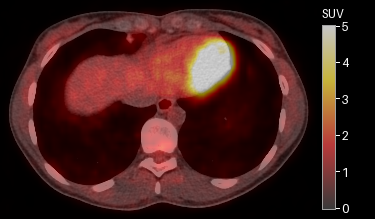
PET/CT with FDG, axial view; fused image.
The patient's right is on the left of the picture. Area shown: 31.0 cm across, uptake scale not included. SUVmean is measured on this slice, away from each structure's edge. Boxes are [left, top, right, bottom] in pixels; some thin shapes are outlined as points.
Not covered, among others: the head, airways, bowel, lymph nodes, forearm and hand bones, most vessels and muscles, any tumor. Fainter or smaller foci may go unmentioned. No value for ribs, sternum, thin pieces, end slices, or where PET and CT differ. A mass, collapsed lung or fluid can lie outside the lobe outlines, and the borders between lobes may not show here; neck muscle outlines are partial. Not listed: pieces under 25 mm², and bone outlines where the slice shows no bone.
Level of the lung bases and upper abdomen.
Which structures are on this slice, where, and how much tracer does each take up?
[{"structure": "liver", "location": "[70, 59, 143, 109]", "uptake": "SUVmean about 1.6"}, {"structure": "left lower lobe", "location": "[178, 56, 280, 176]", "uptake": "SUVmean about 0.5"}, {"structure": "right lower lobe", "location": "[33, 56, 156, 184]", "uptake": "SUVmean about 0.5"}, {"structure": "right middle lobe", "location": "[55, 30, 143, 55]", "uptake": "SUVmean about 0.4"}, {"structure": "left upper lobe", "location": "[221, 33, 263, 65]"}, {"structure": "myocardium", "location": "[184, 39, 229, 92]", "uptake": "peak over SUV 5, where the scale ends"}, {"structure": "left ventricle", "location": "[203, 43, 225, 75]", "uptake": "over SUV 5, where the scale ends"}, {"structure": "right ventricle", "location": "[155, 36, 209, 85]", "uptake": "SUVmean about 2.0"}, {"structure": "aorta", "location": "[167, 106, 185, 125]", "uptake": "SUVmean about 0.9"}, {"structure": "inferior vena cava", "location": "[124, 83, 156, 107]", "uptake": "SUVmean about 1.0"}, {"structure": "left deep back muscles", "location": "[163, 173, 213, 198]", "uptake": "SUVmean about 0.7"}, {"structure": "right deep back muscles", "location": "[110, 171, 154, 198]", "uptake": "SUVmean about 0.6"}, {"structure": "vertebrae (parts of two levels)", "location": "[141, 119, 176, 153] and [140, 159, 176, 175] and [155, 182, 159, 192]", "uptake": "SUVmean about 1.4"}, {"structure": "right ribs", "location": "[41, 46, 56, 65] and [29, 83, 36, 105] and [29, 120, 36, 144] and [46, 165, 68, 184] and [95, 180, 114, 190]"}, {"structure": "left ribs", "location": "[255, 40, 273, 58] and [280, 77, 286, 95] and [278, 110, 283, 132] and [258, 146, 276, 170] and [212, 179, 236, 187]"}]